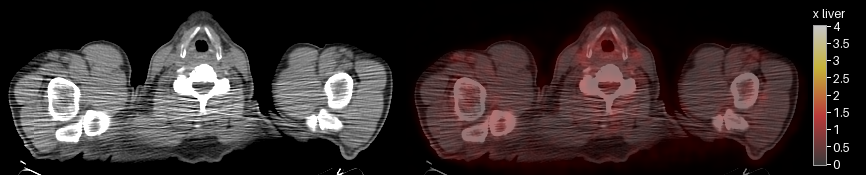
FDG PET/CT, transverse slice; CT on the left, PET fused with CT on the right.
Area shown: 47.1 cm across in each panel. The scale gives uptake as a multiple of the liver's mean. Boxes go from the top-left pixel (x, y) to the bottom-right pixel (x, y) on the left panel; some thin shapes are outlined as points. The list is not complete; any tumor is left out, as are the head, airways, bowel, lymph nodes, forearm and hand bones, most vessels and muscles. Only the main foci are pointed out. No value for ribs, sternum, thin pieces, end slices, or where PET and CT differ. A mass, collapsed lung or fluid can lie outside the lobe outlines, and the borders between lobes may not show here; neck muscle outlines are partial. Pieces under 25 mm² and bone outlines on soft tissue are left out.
The slice passes through the middle of the neck.
| Structure | Location | Uptake |
|---|---|---|
| left deep back muscles (part) | (208, 107) to (223, 127) | - |
| right deep back muscles (part) | (171, 104) to (191, 129) | mean uptake 0.3 times the liver's |
| left clavicle | (309, 116) to (316, 126) | - |
| right clavicle | (84, 111) to (108, 134) | mean uptake 0.7 times the liver's |
| left humerus | (325, 72) to (352, 108) | mean uptake 0.4 times the liver's |
| right humerus | (48, 77) to (79, 122) | mean uptake 0.5 times the liver's |
| left scapula | (317, 109) to (340, 127) | mean uptake 0.4 times the liver's |
| right scapula | (56, 113) to (84, 141) | mean uptake 0.5 times the liver's |
| cervical vertebrae (parts of two levels) | (195, 65) to (212, 72) and outline (192, 72) (199, 77) (209, 77) (214, 73) (217, 80) (228, 81) (227, 91) (213, 94) (206, 100) (204, 113) (200, 112) (200, 101) (197, 97) (178, 92) (174, 87) (175, 81) (180, 77) (188, 79) | - |